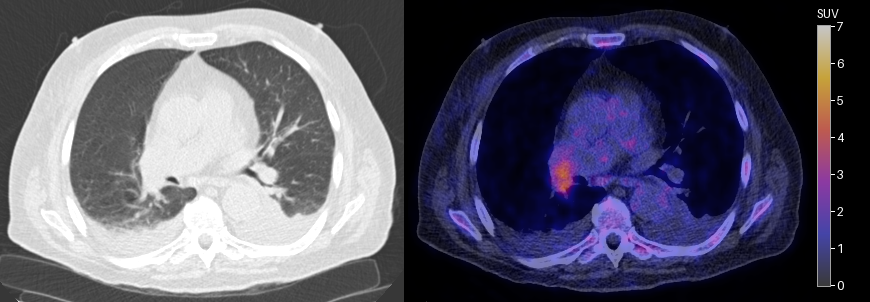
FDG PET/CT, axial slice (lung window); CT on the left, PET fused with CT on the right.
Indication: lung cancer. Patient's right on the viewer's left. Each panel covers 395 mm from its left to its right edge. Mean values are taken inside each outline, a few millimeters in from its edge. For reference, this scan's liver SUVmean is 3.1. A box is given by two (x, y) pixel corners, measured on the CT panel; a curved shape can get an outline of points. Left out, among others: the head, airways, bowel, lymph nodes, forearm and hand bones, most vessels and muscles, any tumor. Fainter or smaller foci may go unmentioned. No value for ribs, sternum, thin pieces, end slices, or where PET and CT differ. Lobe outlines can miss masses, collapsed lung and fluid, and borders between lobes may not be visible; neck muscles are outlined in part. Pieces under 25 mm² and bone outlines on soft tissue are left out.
Chest.
[{"structure": "left lower lobe", "location": "(269, 154)-(332, 217)", "uptake": "SUVmean about 0.5, well below the liver"}, {"structure": "right lower lobe", "location": "(70, 167)-(195, 233)", "uptake": "SUVmean about 0.6, well below the liver"}, {"structure": "right middle lobe", "location": "(75, 111)-(151, 177)"}, {"structure": "left upper lobe", "location": "(199, 41)-(334, 166)", "uptake": "SUVmean about 0.4, well below the liver"}, {"structure": "right upper lobe", "location": "outline (149, 49) (180, 49) (181, 51) (191, 51) (192, 53) (189, 54) (188, 56) (184, 57) (178, 63) (178, 66) (175, 69) (174, 73) (168, 79) (164, 81) (163, 88) (161, 89) (160, 93) (158, 94) (157, 99) (152, 104) (152, 110) (151, 111) (149, 110) (145, 111) (144, 113) (138, 114) (137, 116) (122, 116) (121, 114) (116, 114) (114, 111) (101, 110) (98, 111) (97, 113) (93, 114) (92, 116) (87, 117) (86, 119) (82, 120) (80, 124) (80, 128) (78, 129) (78, 134) (75, 137) (75, 142) (74, 143) (75, 144) (74, 146) (75, 156) (80, 158) (81, 160) (86, 161) (87, 163) (92, 164) (93, 166) (100, 167) (101, 170) (99, 170) (98, 168) (95, 168) (94, 166) (72, 166) (70, 168) (70, 154) (72, 153) (73, 150) (73, 146) (72, 145) (73, 141) (75, 140) (73, 139) (73, 137) (75, 136) (76, 121) (78, 120) (79, 112) (81, 111) (82, 104) (84, 103) (85, 98) (87, 97) (88, 92) (92, 88) (93, 84) (107, 70) (108, 67) (112, 66) (113, 64) (117, 63) (118, 61) (123, 60) (125, 57) (129, 57) (130, 55) (133, 54) (138, 54) (139, 52) (148, 51) and (121, 175)-(140, 179)", "uptake": "SUVmean about 0.3, well below the liver"}, {"structure": "aorta", "location": "(159, 97)-(198, 134) and (222, 181)-(258, 219)", "uptake": "SUVmean about 1.4, below the liver"}, {"structure": "pulmonary artery", "location": "outline (212, 91) (223, 92) (231, 100) (228, 133) (195, 170) (155, 177) (153, 166) (156, 163) (166, 160) (201, 133) (201, 100) and (265, 171)-(274, 179)", "uptake": "SUVmean about 1.4, below the liver"}, {"structure": "left deep back muscles", "location": "(215, 255)-(252, 271)", "uptake": "SUVmean about 0.6"}, {"structure": "right deep back muscles", "location": "(162, 257)-(203, 274)", "uptake": "SUVmean about 0.8"}, {"structure": "left scapula", "location": "outline (360, 195) (363, 197) (360, 206) (337, 231) (333, 232) (332, 230) (343, 215) (347, 204)"}, {"structure": "right scapula", "location": "(42, 211)-(72, 238)", "uptake": "SUVmean about 1.8"}, {"structure": "sternum", "location": "(181, 33)-(216, 46)"}, {"structure": "vertebrae (parts of two levels)", "location": "outline (201, 198) (206, 198) (217, 206) (220, 211) (221, 225) (218, 223) (218, 218) (206, 210) (199, 208) (194, 211) (187, 211) (192, 204) (197, 203) and outline (196, 231) (203, 231) (197, 235) (198, 247) (203, 251) (201, 253) (193, 251) (183, 259) (172, 262) (172, 257) (183, 251) (192, 242) (192, 234) and outline (207, 231) (215, 232) (218, 235) (218, 240) (224, 244) (225, 249) (235, 249) (240, 252) (241, 256) (233, 259) (220, 250) (209, 253) (207, 251) (215, 237) and (199, 252)-(214, 267)"}, {"structure": "right ribs", "location": "(98, 56)-(120, 76) and (62, 123)-(72, 163) and (68, 200)-(86, 236) and outline (184, 230) (188, 235) (186, 243) (161, 262) (124, 267) (112, 260) (128, 260) (155, 252) (176, 240)"}, {"structure": "left ribs", "location": "(275, 41)-(309, 70) and (327, 103)-(338, 130) and (333, 155)-(341, 186) and outline (324, 212) (325, 220) (320, 230) (297, 253) (250, 256) (222, 238) (222, 231) (226, 229) (231, 236) (249, 244) (288, 246) (306, 235)"}]